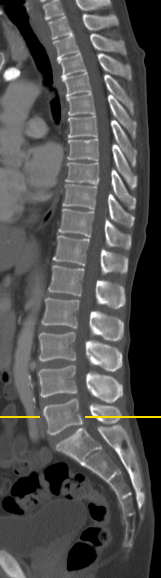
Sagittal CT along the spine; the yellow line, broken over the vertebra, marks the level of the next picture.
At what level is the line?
The line crosses the L5 vertebral body.
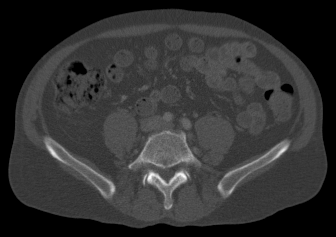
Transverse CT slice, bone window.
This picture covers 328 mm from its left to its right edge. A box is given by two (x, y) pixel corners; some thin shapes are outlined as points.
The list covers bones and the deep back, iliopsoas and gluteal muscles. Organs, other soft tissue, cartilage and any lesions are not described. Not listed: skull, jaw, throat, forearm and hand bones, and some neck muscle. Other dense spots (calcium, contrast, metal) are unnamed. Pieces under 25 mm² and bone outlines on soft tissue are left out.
L5 at (129, 131)-(201, 168) and outline (151, 172) (165, 183) (170, 182) (179, 172) (187, 178) (187, 182) (171, 192) (170, 207) (163, 205) (163, 192) (146, 182). The left iliac bone is at outline (285, 138) (290, 140) (290, 145) (284, 153) (246, 174) (227, 197) (222, 197) (217, 185) (226, 172) (261, 157). The right iliac bone is at outline (43, 135) (53, 138) (72, 157) (108, 178) (114, 185) (111, 199) (103, 197) (79, 171) (52, 156) (43, 144). The left paraspinal muscles are at (175, 185)-(216, 219). The right paraspinal muscles are at (117, 180)-(161, 219). Right gluteus medius: (57, 163)-(88, 184). The left psoas muscle is at (195, 117)-(231, 159). Right psoas muscle at (105, 112)-(136, 154).